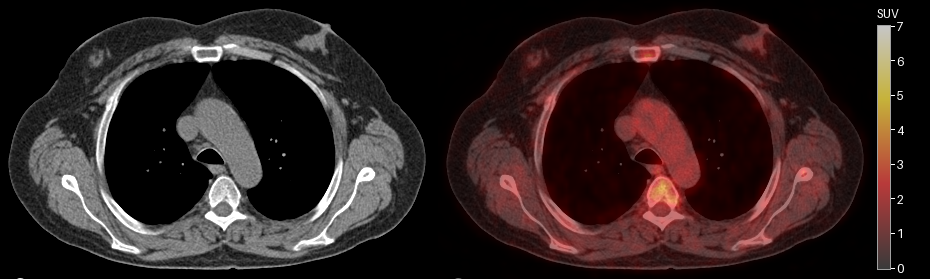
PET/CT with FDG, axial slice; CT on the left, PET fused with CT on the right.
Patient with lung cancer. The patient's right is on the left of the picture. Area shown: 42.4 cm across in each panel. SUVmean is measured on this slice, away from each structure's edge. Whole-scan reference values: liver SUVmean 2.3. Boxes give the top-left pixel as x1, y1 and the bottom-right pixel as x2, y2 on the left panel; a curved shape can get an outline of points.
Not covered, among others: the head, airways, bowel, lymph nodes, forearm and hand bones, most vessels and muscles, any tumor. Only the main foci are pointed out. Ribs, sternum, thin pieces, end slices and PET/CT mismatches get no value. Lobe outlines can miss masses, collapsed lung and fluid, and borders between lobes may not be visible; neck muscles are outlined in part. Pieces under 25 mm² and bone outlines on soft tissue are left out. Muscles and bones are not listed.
Thoracic level.
Structures:
Left lower lobe: x1=256 y1=206 x2=297 y2=219
Left upper lobe: x1=215 y1=60 x2=334 y2=215; SUVmean 0.5, well below the liver
Right upper lobe: x1=105 y1=63 x2=211 y2=222; SUVmean 0.5, well below the liver
Aorta: x1=196 y1=100 x2=261 y2=187; SUVmean 1.9, below the liver